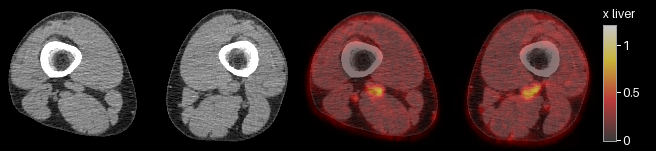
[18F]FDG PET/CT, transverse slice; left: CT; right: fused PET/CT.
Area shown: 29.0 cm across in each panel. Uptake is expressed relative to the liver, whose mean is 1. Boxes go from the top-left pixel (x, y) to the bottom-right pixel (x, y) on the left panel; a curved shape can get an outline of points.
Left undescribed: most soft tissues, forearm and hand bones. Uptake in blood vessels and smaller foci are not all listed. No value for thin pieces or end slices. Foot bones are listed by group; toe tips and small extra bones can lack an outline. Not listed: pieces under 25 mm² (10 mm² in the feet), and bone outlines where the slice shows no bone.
Thighs.
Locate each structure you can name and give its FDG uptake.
| Structure | Location | Uptake |
|---|---|---|
| left femur | (218, 40) to (258, 76) | mean uptake 0.1 times the liver's |
| right femur | (40, 41) to (81, 77) | mean uptake 0.1 times the liver's |